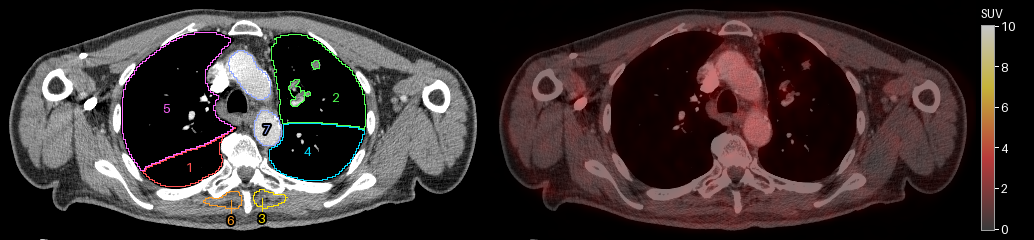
PET/CT with FDG, axial view; left: CT; right: fused PET/CT.
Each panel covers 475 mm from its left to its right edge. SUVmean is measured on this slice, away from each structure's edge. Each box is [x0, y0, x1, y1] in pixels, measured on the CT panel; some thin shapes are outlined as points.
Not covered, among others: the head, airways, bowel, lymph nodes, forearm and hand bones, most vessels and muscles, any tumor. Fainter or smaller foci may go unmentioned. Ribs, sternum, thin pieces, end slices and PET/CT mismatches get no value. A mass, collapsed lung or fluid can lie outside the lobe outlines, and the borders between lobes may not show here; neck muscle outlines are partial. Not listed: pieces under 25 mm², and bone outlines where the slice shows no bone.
Chest.
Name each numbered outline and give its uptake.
1: right lower lobe, SUVmean about 0.5
2: left upper lobe, SUVmean about 0.6
3: left deep back muscles, SUVmean about 1.0
4: left lower lobe, SUVmean about 0.5
5: right upper lobe, SUVmean about 0.5
6: right deep back muscles, SUVmean about 1.1
7: aorta, SUVmean about 2.1
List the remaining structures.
Left humerus: [423, 80, 449, 112]; SUVmean about 0.8
Right humerus: [42, 68, 72, 100]; SUVmean about 0.8
Left scapula: outline 364,173 371,173 375,177 370,186 353,191 330,206 324,205 325,202 335,200 344,194
Right scapula: outline 101,159 107,160 114,166 130,192 138,200 152,206 146,208 140,205 118,179 100,172 96,162
Sternum: [228, 20, 262, 35]
Vertebrae (parts of two levels): [222, 134, 261, 166] and [211, 171, 239, 196] and [251, 171, 282, 193] and [242, 191, 252, 211]; SUVmean about 1.3
Right ribs: [162, 24, 193, 45] and [119, 64, 133, 85] and [114, 106, 121, 131] and [123, 155, 142, 180] and outline 225,160 230,165 229,174 210,189 179,199 160,196 159,191 163,189 184,189 200,183 217,173
Left ribs: [309, 34, 336, 54] and [357, 72, 369, 93] and [366, 112, 373, 134] and [346, 150, 362, 174] and outline 264,159 271,169 284,176 329,186 322,191 285,187 262,170 261,163